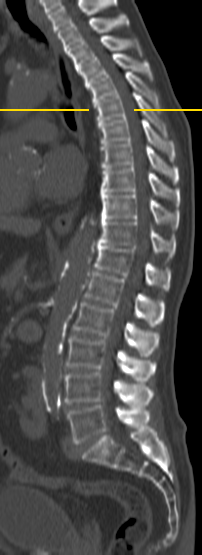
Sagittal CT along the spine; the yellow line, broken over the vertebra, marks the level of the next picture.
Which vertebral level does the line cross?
The line crosses the T6 vertebral body.
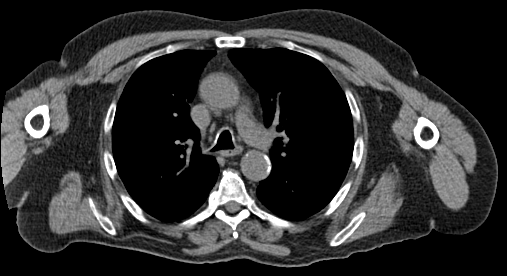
CT, axial slice, soft-tissue window.
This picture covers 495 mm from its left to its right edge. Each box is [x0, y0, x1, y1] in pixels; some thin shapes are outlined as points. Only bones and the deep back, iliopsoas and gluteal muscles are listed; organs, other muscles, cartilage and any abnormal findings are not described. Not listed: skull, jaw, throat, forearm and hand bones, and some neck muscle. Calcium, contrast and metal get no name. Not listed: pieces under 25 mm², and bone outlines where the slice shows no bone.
T6 vertebra at [215, 172, 250, 203] and [215, 212, 248, 228]. The part of T7 is at [240, 210, 247, 214]. The left 3rd rib is at [289, 43, 320, 60]. Left 4th rib at [346, 92, 359, 120]. Left 5th rib: [352, 140, 362, 168]. The left 6th rib is at [324, 184, 348, 214]. The left 7th rib is at [249, 200, 289, 226]. Right 3rd rib: [138, 46, 173, 65]. Right 4th rib at [104, 104, 114, 131]. Right 5th rib: [104, 153, 116, 179]. Right 6th rib: [121, 197, 145, 222]. The right 7th rib is at [184, 199, 215, 226]. Sternum at [215, 36, 244, 46]. Left humerus: [414, 117, 438, 148]. Right humerus at [25, 105, 49, 137]. Left scapula at outline 362,212 364,216 353,231 338,244 332,244 331,242 335,236. Right scapula: [90, 201, 114, 233]. Left deep back muscles: [240, 221, 276, 242]. Right deep back muscles: [194, 221, 230, 243].